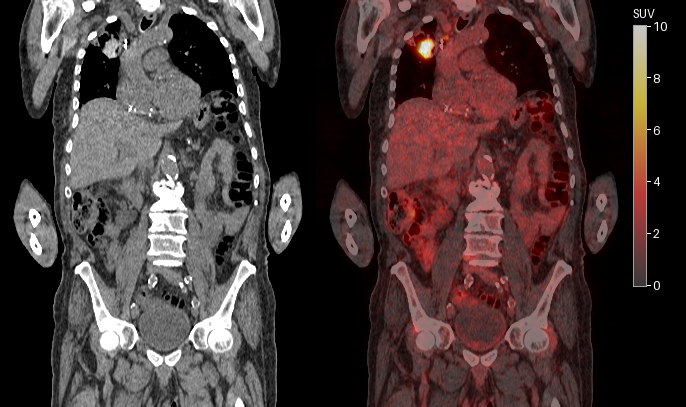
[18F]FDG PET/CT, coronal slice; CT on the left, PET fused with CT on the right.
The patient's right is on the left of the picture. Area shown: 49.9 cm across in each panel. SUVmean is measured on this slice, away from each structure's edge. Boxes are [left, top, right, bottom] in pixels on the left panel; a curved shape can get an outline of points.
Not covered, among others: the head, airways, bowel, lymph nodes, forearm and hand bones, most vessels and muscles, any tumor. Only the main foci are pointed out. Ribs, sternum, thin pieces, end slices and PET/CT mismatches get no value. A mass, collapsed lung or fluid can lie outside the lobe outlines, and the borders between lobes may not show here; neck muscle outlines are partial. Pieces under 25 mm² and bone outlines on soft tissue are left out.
The plane lies in the middle of the trunk.
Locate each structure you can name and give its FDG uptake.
On this slice:
Left adrenal gland: [181, 152, 193, 166]
Urinary bladder: [138, 308, 189, 350]; peak SUV 2.8 in this picture
Liver: [70, 98, 179, 188]; SUVmean about 2.2
Left lower lobe: [218, 81, 236, 97]
Right middle lobe: [79, 75, 116, 102]; SUVmean about 0.6
Left upper lobe: [169, 13, 232, 95]; SUVmean about 0.6
Right upper lobe: [80, 21, 119, 80]; SUVmean about 0.6
Pancreas: [192, 143, 199, 149]
Stomach: [193, 103, 209, 128]; SUVmean about 1.8
Myocardium: outline 172,73 187,75 199,86 199,98 196,106 191,112 181,117 164,117 158,112 158,107 165,113 176,113 184,109 191,100 192,88 181,80 169,80; SUVmean about 2.1
Left atrium: [154, 81, 166, 104]
Right atrium: [115, 81, 151, 115]; SUVmean about 2.0
Left ventricle: [158, 81, 191, 112]; SUVmean about 2.2
Aorta: outline 158,26 170,28 171,37 159,44 145,48 139,54 140,68 150,84 150,91 143,93 130,80 127,74 126,58 132,51 139,48 141,38 and [160, 148, 177, 177]; SUVmean about 2.0
Left iliac artery: [191, 296, 198, 305] and [185, 276, 191, 282]
Right iliac artery: [148, 276, 156, 288] and [130, 302, 134, 307]
Left iliac vein: [157, 266, 182, 284]; SUVmean about 2.1
Left external iliac vein: [191, 306, 198, 316]
Right iliac vein: [146, 263, 154, 275]
Right external iliac vein: [131, 306, 139, 318]
Inferior vena cava: [136, 152, 153, 173]; SUVmean about 1.6
Portal and splenic vein: [185, 146, 190, 151] and [117, 144, 125, 149]
Pulmonary artery: [141, 51, 165, 68]; SUVmean about 2.1
Left gluteus medius: [246, 278, 258, 329]; SUVmean about 0.6
Right gluteus medius: [68, 293, 79, 323]; SUVmean about 0.7
Left gluteus minimus: [235, 285, 248, 335]; SUVmean about 0.8
Right gluteus minimus: [80, 281, 91, 327]; SUVmean about 0.7
Left iliopsoas: [186, 214, 237, 316] and [220, 358, 234, 376] and [235, 347, 239, 353]; SUVmean about 0.9
Right iliopsoas: outline 143,208 147,219 145,231 146,248 132,292 128,298 126,316 125,318 116,318 107,307 100,293 94,278 94,272 110,287 115,286 115,268 118,255 132,227 135,226 140,217 and [96, 356, 109, 374]; SUVmean about 0.9
Left ilium and acetabulum: outline 243,259 253,264 255,269 254,273 250,273 248,277 243,279 236,291 231,314 229,315 229,327 216,327 208,338 206,336 205,344 201,348 195,348 190,342 192,328 195,324 203,321 206,317 210,317 218,310 226,294 235,284 239,264; SUVmean about 1.0
Left pubic bone: [165, 351, 180, 367]; SUVmean about 1.4
Right ilium and acetabulum: outline 82,261 87,261 89,264 96,288 109,314 134,326 138,340 131,348 122,348 119,338 118,342 118,339 112,333 99,329 89,287 82,276 79,273 75,273 77,264; SUVmean about 1.2
Right pubic bone: [147, 351, 161, 367]; SUVmean about 1.2
Right clavicle: [94, 0, 98, 1]
Left femur: [208, 328, 232, 352] and [235, 398, 243, 406]; SUVmean about 0.7
Right femur: [99, 332, 118, 352]; SUVmean about 1.0
Left humerus: [228, 0, 262, 38]; SUVmean about 0.6
Right humerus: [41, 0, 73, 52]; SUVmean about 0.7
Left scapula: [209, 0, 217, 1]
Right scapula: [82, 0, 94, 10]; SUVmean about 1.3
Vertebrae (parts of six levels): [136, 0, 158, 8] and [147, 8, 156, 10] and [154, 191, 183, 209] and [150, 212, 185, 233] and [147, 234, 184, 256] and [153, 261, 178, 265]; SUVmean about 1.6
Right ribs: [107, 15, 115, 22] and [88, 32, 95, 38] and [79, 49, 84, 57] and [75, 66, 79, 74] and [74, 81, 79, 91] and [73, 98, 76, 110] and [72, 114, 76, 127] and [66, 141, 71, 151] and [65, 163, 69, 173] and [65, 186, 70, 196]
Left ribs: [182, 6, 195, 14] and [207, 23, 217, 29] and [220, 38, 227, 46] and [229, 54, 234, 63] and [232, 69, 237, 78] and [237, 84, 242, 97] and [239, 101, 243, 113] and [244, 122, 250, 136] and [251, 148, 256, 158] and [254, 174, 258, 187]
Focal uptake in the chest, right of the midline, next to the right upper lobe, at [97, 38, 118, 59]: peak over SUV 10, where the scale ends. A focus of increased uptake lies in the chest, right of the midline, at [125, 34, 132, 42]; peak SUV 5.8 in this picture. A focus of increased uptake lies in the chest, right of the midline, at [129, 26, 133, 29]; peak SUV 3.4 in this picture.
There is also increased uptake at [143, 293, 146, 295] (peak SUV 4.2 in this picture), outside the named organs. Uptake is also increased at [93, 210, 98, 217] (peak SUV 4.9 in this picture).